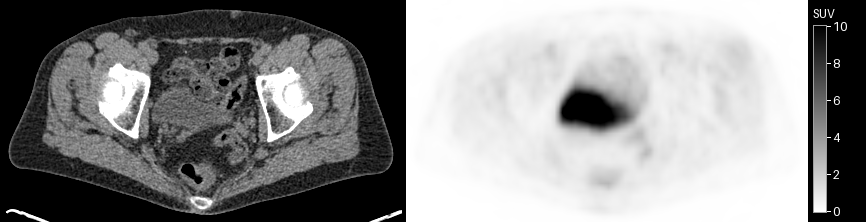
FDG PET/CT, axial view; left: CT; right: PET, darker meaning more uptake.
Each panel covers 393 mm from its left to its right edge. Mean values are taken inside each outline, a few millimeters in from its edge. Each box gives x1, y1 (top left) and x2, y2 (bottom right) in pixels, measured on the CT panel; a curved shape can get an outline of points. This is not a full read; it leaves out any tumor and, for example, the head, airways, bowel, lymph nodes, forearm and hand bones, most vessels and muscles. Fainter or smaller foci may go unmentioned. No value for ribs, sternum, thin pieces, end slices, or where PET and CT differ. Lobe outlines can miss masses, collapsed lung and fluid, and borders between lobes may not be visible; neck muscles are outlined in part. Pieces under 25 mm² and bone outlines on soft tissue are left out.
The slice passes through the pelvis.
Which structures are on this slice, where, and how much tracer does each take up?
The urinary bladder is at x1=153 y1=85 x2=229 y2=130, peak above SUV 10, the top of the scale. Left external iliac or femoral artery: x1=261 y1=44 x2=271 y2=54. Right external iliac or femoral artery: x1=138 y1=42 x2=148 y2=52. The left external iliac or femoral vein is at x1=252 y1=52 x2=262 y2=64. Right external iliac or femoral vein at x1=146 y1=48 x2=157 y2=63. Left gluteus maximus outline 347,122 354,122 357,138 357,148 352,154 321,161 257,188 237,192 230,189 233,182 283,150 300,142 334,135: SUVmean 0.7. Right gluteus maximus outline 55,122 75,132 108,139 148,162 174,182 174,194 166,194 101,164 59,151 50,143: SUVmean 0.7. The left gluteus medius is at x1=320 y1=62 x2=351 y2=132, SUVmean 1.0. Right gluteus medius x1=50 y1=62 x2=78 y2=126: SUVmean 0.9. The left gluteus minimus is at x1=307 y1=59 x2=331 y2=124, SUVmean 1.2. Right gluteus minimus x1=75 y1=79 x2=106 y2=123: SUVmean 1.0. Left iliopsoas x1=261 y1=41 x2=305 y2=71: SUVmean 1.0. The right iliopsoas is at x1=104 y1=38 x2=145 y2=67, SUVmean 1.1. The left ilium and acetabulum are at x1=256 y1=70 x2=312 y2=141, SUVmean 0.7. The right ilium and acetabulum are at x1=101 y1=64 x2=149 y2=138, SUVmean 0.8. Coccyx or lowest sacrum at x1=190 y1=196 x2=211 y2=208. Left femur: x1=283 y1=79 x2=309 y2=107. The right femur is at x1=98 y1=77 x2=123 y2=104.